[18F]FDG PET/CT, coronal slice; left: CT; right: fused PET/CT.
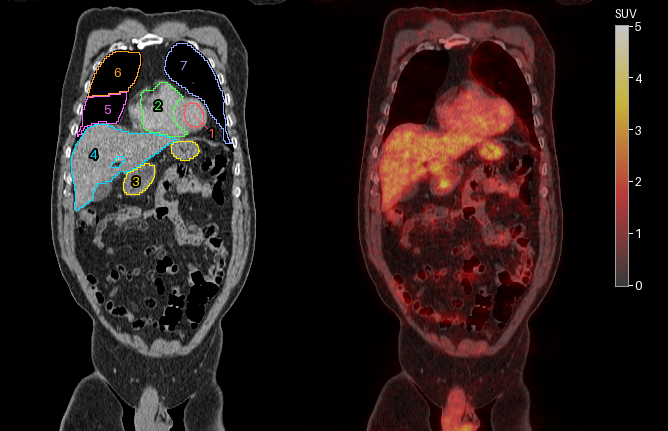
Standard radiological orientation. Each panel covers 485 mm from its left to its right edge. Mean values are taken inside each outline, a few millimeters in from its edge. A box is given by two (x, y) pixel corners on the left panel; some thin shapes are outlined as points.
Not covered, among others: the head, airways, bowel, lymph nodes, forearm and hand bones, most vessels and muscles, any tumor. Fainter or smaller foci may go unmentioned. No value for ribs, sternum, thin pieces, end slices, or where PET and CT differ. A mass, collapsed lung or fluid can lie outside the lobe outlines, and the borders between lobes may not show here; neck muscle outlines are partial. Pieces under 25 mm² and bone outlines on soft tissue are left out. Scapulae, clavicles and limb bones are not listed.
The plane lies in the front part of the trunk.
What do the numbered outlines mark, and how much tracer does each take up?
1: left ventricle, SUVmean 2.0
2: right ventricle, SUVmean 1.8
3: stomach, SUVmean 2.2; within 1 cm of its outline or inside it: peak SUV 4.2 in this picture
4: liver, SUVmean 2.4
5: right middle lobe, SUVmean 0.3
6: right upper lobe, SUVmean 0.2
7: left upper lobe, SUVmean 0.4
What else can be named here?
Gallbladder: (93, 182)-(111, 200); SUVmean 1.0
Left lower lobe: (227, 144)-(231, 149)
Myocardium: (174, 97)-(208, 132); SUVmean 1.9
Right atrium: (129, 103)-(142, 125); SUVmean 1.4
Portal and splenic vein: (115, 157)-(123, 160)
Sternum: (136, 34)-(161, 48)
Right ribs: (110, 45)-(118, 50) and (93, 62)-(99, 70) and (84, 82)-(89, 93) and (77, 105)-(81, 113) and (71, 124)-(76, 134) and (65, 148)-(69, 156) and (63, 174)-(70, 183)
Left ribs: (188, 41)-(197, 50) and (209, 60)-(214, 66) and (218, 75)-(222, 83) and (225, 94)-(229, 104) and (226, 114)-(231, 125) and (232, 139)-(236, 147) and (235, 165)-(238, 175) and (237, 189)-(239, 196)